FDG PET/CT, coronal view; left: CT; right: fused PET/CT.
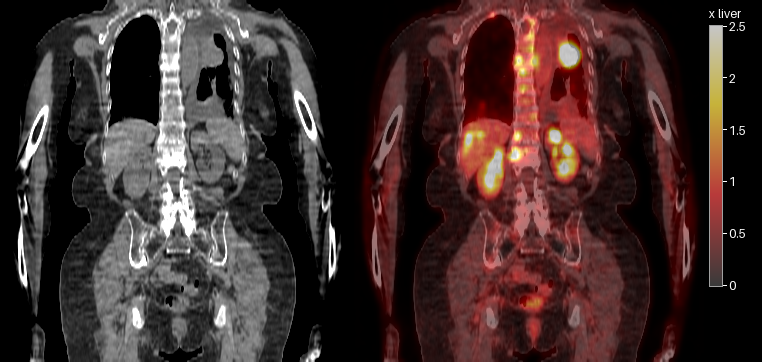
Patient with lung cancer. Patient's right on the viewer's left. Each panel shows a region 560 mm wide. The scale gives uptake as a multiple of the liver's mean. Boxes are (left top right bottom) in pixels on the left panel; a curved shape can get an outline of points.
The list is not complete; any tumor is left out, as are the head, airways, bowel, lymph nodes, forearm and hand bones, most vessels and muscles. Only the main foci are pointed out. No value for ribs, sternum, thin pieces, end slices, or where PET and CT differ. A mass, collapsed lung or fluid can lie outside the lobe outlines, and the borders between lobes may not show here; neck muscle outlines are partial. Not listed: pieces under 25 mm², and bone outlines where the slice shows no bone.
The plane lies in the back part of the trunk.
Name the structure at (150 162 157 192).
Right psoas.
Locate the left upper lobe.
At (214 34 225 49) and (226 53 227 65).
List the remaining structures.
Left lower lobe: (196 62 233 118); mean uptake 0.5 times the liver's
Left gluteus medius: (226 218 239 267); mean uptake 0.3 times the liver's
Right upper lobe: (113 16 158 52); mean uptake 0.3 times the liver's
Right ilium: (126 212 145 267); mean uptake 0.5 times the liver's
Liver: (106 119 155 177); mean uptake on this slice 1.0 times the whole liver's mean
Right ischium: (133 306 143 330)
Right kidney: (123 147 151 196); mean uptake 2.0 times the liver's
Right humerus: (26 106 47 158); mean uptake 0.2 times the liver's
Left scapula: outline 213,0 216,0 221,9 227,9 228,12 233,12 233,15 236,16 240,22 239,27 241,30 247,31 247,36 242,36 235,18 232,18 231,15 226,15 225,11 219,11 218,8 215,8 215,3
Left deep back muscles: (175 0 190 15); mean uptake 0.4 times the liver's
Right ribs: (138 9 152 15) and (115 22 126 36) and (157 22 164 33) and (108 47 112 58) and (106 62 110 74) and (106 84 109 93) and (108 100 110 111) and (105 125 107 136) and (103 153 104 161)
Left kidney: (190 131 225 183); mean uptake 2.2 times the liver's
Aorta: (182 37 197 86); mean uptake 0.8 times the liver's
Left gluteus maximus: (234 240 268 361); mean uptake 0.3 times the liver's
Left ischium: (215 306 225 327)
Sacrum: (144 225 212 261); mean uptake 0.3 times the liver's
Vertebrae (parts of 15 levels): (170 3 173 8) and (154 9 189 21) and (162 22 180 43) and (162 44 178 55) and (161 56 178 68) and (162 69 178 80) and (163 81 180 93) and (162 94 182 108) and (160 109 184 124) and (157 128 185 143) and (157 144 184 164) and (159 162 169 174) and (176 162 185 171) and (180 178 195 202) and (160 184 172 199) and (162 190 192 221) and (160 209 166 221) and (180 209 193 227) and (165 218 174 227); mean uptake 1.0 times the liver's outside the foci
Left psoas: (187 153 196 180)
Right scapula: outline 125,6 135,6 135,8 127,8 121,18 116,18 115,21 112,21 110,27 107,28 105,40 103,43 100,43 100,34 106,33 108,22 110,22 111,19 115,19 116,16 120,16
Spleen: (206 119 242 161); mean uptake 0.8 times the liver's
Right gluteus maximus: (92 247 121 361); mean uptake 0.3 times the liver's
Left ilium: (209 212 227 264); mean uptake 0.4 times the liver's
Right gluteus medius: (113 215 129 274); mean uptake 0.3 times the liver's
Left humerus: (294 90 315 143); mean uptake 0.2 times the liver's
Right deep back muscles: (153 0 168 15); mean uptake 0.4 times the liver's
Right lower lobe: (109 34 159 124); mean uptake 0.3 times the liver's
Left ribs: (190 9 197 18) and (179 22 184 30) and (226 28 233 40) and (234 47 238 58) and (235 66 238 74) and (235 81 238 93) and (234 103 238 111) and (240 125 244 136) and (242 153 246 161) and (234 172 236 177)
Increased uptake in or close to the left kidney lies at (196 131 205 143), (204 159 216 174) and (209 144 217 155); highest among them: peak above 2.5 times the liver's mean, the top of the scale. Increased uptake in or close to the right kidney lies at (130 150 148 189); peak above 2.5 times the liver's mean, the top of the scale.
A focus of increased uptake lies in the chest, left of the midline, next to the left lower lobe and the left upper lobe, at (204 41 227 68); peak above 2.5 times the liver's mean, the top of the scale. A focus of increased uptake lies over the spine, at (156 150 165 158); peak above 2.5 times the liver's mean, the top of the scale. There is a focus of increased uptake at the edge of the spine (peak uptake 2.3 times the liver's mean), at (160 56 167 65). There is a focus of increased uptake in the spine (peak uptake 2.3 times the liver's mean), at (167 69 170 74). A focus of increased uptake lies in the chest, near the midline, next to the aorta and the spine, at (178 56 181 65); peak uptake 2.2 times the liver's mean. Focal uptake in the spine, at (162 134 164 139): peak uptake 2.2 times the liver's mean. At the edge of a vertebra, degenerative change or muscle can take up FDG; infection, inflammation or a tumor can look the same.
There is increased uptake at (111 134 118 146) and (124 134 127 136) (highest among them: peak above 2.5 times the liver's mean, the top of the scale).